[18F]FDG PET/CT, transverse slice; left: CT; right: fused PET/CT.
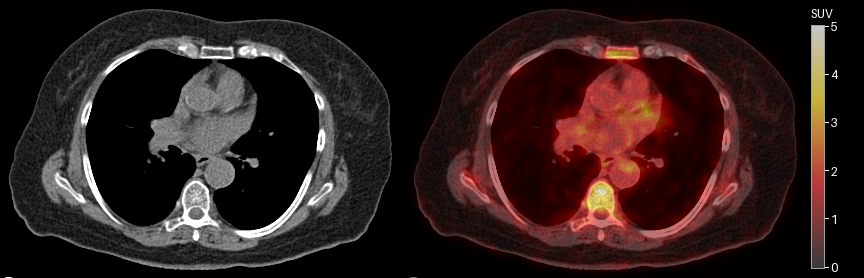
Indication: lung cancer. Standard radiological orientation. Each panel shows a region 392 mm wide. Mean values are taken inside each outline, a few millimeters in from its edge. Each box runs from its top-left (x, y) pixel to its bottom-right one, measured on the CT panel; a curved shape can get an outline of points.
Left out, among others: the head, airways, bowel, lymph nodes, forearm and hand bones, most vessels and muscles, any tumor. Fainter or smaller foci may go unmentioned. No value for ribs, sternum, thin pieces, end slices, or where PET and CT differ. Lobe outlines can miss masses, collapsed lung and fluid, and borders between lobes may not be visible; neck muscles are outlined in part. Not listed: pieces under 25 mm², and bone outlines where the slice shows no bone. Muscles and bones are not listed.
The slice passes through the chest.
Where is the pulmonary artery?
At (160, 133) to (177, 145) and (252, 161) to (257, 166).
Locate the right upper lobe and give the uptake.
At (113, 50) to (208, 97) and (89, 153) to (100, 162); SUVmean about 0.4.
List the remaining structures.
Left atrium: (193, 123) to (231, 148); SUVmean about 1.4
Aorta: (204, 158) to (234, 188) and (186, 87) to (215, 112); SUVmean about 1.8
Left lower lobe: (215, 144) to (314, 228); SUVmean about 0.5
Junction of the right ventricular outflow tract and the main pulmonary artery: (216, 70) to (243, 108); SUVmean about 1.8
Left upper lobe: (224, 58) to (317, 156); SUVmean about 0.6
Right middle lobe: (87, 72) to (177, 154); SUVmean about 0.6
Right lower lobe: (90, 147) to (194, 225); SUVmean about 0.6